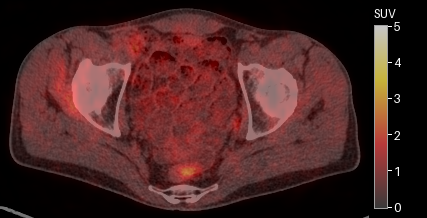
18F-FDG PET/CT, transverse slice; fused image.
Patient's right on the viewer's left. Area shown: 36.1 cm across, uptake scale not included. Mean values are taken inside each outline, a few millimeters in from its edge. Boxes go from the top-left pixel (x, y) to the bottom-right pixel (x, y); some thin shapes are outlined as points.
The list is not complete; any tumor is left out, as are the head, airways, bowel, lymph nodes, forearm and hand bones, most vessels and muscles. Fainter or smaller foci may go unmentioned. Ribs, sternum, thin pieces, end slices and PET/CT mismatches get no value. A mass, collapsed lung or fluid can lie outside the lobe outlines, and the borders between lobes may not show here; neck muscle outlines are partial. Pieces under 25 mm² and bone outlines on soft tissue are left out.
Pelvis.
| Structure | Location | Uptake |
|---|---|---|
| left external iliac or femoral artery | (248, 42) to (260, 52) | - |
| right external iliac or femoral artery | (116, 42) to (124, 49) | - |
| left external iliac or femoral vein | (238, 49) to (249, 61) | - |
| right external iliac or femoral vein | (124, 49) to (132, 60) | - |
| left gluteus maximus | outline (341, 129) (340, 152) (328, 162) (268, 175) (235, 191) (224, 188) (228, 173) (259, 153) (311, 143) | SUVmean 0.6 |
| right gluteus maximus | outline (25, 116) (44, 129) (89, 141) (117, 153) (137, 170) (146, 191) (136, 191) (117, 178) (81, 163) (30, 151) (24, 140) | SUVmean 0.6 |
| left gluteus medius | (293, 69) to (343, 140) | SUVmean 0.7 |
| right gluteus medius | (19, 55) to (61, 131) | SUVmean 0.8 |
| left gluteus minimus | outline (312, 62) (317, 62) (320, 69) (315, 103) (300, 123) (281, 132) (301, 101) (307, 69) | SUVmean 0.9 |
| right gluteus minimus | outline (58, 61) (63, 66) (67, 94) (84, 121) (67, 114) (50, 92) (50, 79) | SUVmean 1.6 |
| left iliopsoas | (252, 38) to (301, 65) | SUVmean 0.8 |
| right iliopsoas | (73, 32) to (121, 61) | SUVmean 0.8 |
| left ilium and acetabulum | (238, 62) to (297, 140) | SUVmean 0.7 |
| right ilium and acetabulum | (73, 58) to (131, 135) | SUVmean 0.8 |
| sacrum | (148, 184) to (217, 203) | SUVmean 0.5 |
| left femur | (273, 88) to (282, 99) | - |